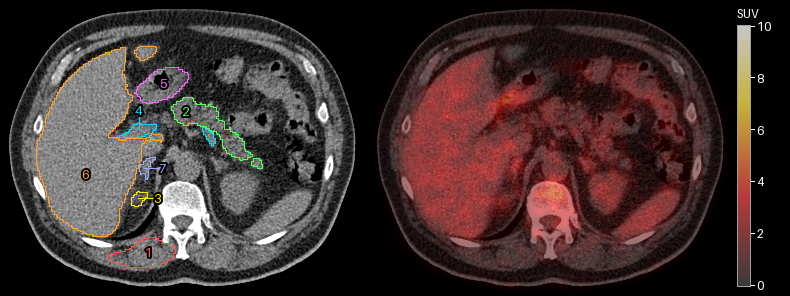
FDG PET/CT, axial slice; CT on the left, PET fused with CT on the right.
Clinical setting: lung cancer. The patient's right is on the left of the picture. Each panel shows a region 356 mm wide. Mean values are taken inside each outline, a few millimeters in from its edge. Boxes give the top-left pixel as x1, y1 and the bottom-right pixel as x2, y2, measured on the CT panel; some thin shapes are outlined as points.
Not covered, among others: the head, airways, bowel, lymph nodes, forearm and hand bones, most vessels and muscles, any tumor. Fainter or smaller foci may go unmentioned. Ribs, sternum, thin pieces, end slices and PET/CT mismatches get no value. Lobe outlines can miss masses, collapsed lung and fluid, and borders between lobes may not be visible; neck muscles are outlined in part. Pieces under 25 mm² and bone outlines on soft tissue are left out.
Abdomen.
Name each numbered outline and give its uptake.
1: right deep back muscles, SUVmean about 0.7
2: pancreas, SUVmean about 1.7
3: right kidney
4: portal and splenic vein
5: stomach, SUVmean about 1.6; within 1 cm of its outline or inside it: peak SUV 4.9 in this picture
6: liver, SUVmean about 2.5
7: right adrenal gland
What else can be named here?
Left adrenal gland: x1=209 y1=155 x2=227 y2=171
Left kidney: x1=220 y1=171 x2=258 y2=214; SUVmean about 2.3
Right lower lobe: x1=129 y1=214 x2=152 y2=236
Spleen: x1=245 y1=191 x2=312 y2=237; SUVmean about 2.4
Aorta: x1=174 y1=152 x2=199 y2=179; SUVmean about 1.9
Inferior vena cava: x1=142 y1=140 x2=162 y2=156; SUVmean about 2.1
Left deep back muscles: x1=189 y1=237 x2=253 y2=267; SUVmean about 0.8
Vertebrae (parts of two levels): x1=159 y1=181 x2=205 y2=242 and x1=168 y1=232 x2=191 y2=257; SUVmean about 3.5
Right ribs: x1=34 y1=115 x2=42 y2=131 and x1=34 y1=177 x2=44 y2=197 and x1=82 y1=237 x2=110 y2=245
Left ribs: x1=317 y1=103 x2=327 y2=120 and x1=325 y1=155 x2=332 y2=177 and x1=203 y1=214 x2=209 y2=226 and x1=259 y1=231 x2=285 y2=243